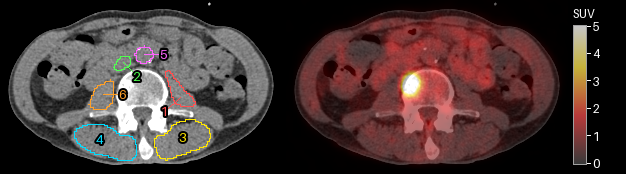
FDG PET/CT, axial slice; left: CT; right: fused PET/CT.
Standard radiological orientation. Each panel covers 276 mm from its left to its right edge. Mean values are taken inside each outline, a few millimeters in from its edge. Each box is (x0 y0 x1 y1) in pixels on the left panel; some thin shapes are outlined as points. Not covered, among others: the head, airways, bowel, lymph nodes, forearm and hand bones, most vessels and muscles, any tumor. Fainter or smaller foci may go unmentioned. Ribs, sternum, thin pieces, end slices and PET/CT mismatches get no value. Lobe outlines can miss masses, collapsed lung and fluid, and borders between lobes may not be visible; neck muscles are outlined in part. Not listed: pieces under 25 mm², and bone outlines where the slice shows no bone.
Abdomen.
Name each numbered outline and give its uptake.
1: left psoas, SUVmean 0.6
2: inferior vena cava
3: left deep back muscles, SUVmean 0.6
4: right deep back muscles, SUVmean 0.7
5: aorta, SUVmean 1.1
6: right psoas, SUVmean 0.7
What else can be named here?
Vertebrae (parts of two levels): outline 137,69 151,70 162,78 167,89 165,107 188,110 193,116 169,114 165,118 167,131 161,131 160,124 152,117 153,108 132,106 131,117 125,121 122,132 118,132 118,120 114,114 91,116 92,112 114,112 120,106 118,86 125,75 and (125 118 136 131) and (148 120 159 129) and (138 140 151 159); SUVmean 1.4 away from the focus
Focal uptake at the edge of the spine, at (116 74 133 94): peak above SUV 5, the top of the scale. At the edge of a vertebra, degenerative change or muscle can take up FDG; infection, inflammation or a tumor can look the same.